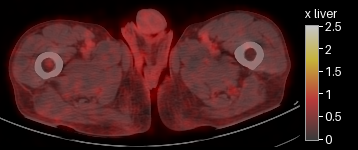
FDG PET/CT, axial slice; PET fused with CT.
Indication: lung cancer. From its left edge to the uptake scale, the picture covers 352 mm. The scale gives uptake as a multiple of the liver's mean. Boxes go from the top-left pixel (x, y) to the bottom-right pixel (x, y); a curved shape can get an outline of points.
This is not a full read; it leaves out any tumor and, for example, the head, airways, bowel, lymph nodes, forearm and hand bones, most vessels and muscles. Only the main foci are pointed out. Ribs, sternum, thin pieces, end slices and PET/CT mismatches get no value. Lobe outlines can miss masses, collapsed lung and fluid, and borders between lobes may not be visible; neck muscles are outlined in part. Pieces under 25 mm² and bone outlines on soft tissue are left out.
Upper thighs.
| Structure | Location | Uptake |
|---|---|---|
| left gluteus maximus | (213, 79) to (263, 114) | mean uptake 0.3 times the liver's |
| right gluteus maximus | (36, 91) to (119, 122) | mean uptake 0.4 times the liver's |
| left femur | (235, 41) to (263, 69) | mean uptake 0.3 times the liver's |
| right femur | (34, 51) to (62, 79) | mean uptake 0.4 times the liver's |